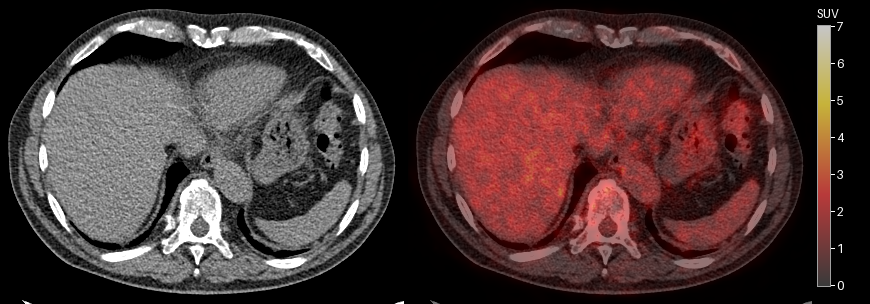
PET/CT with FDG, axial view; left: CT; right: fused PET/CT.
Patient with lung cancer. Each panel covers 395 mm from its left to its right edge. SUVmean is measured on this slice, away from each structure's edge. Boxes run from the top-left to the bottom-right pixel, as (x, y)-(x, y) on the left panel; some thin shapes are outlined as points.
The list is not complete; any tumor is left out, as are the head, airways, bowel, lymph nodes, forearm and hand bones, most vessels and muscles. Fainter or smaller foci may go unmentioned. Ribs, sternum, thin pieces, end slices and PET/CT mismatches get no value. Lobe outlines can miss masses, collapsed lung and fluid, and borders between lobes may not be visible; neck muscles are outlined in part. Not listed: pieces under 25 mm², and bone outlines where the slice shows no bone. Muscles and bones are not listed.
Level of the lung bases and upper abdomen.
Structures:
Liver: (46, 65)-(186, 241); SUVmean about 2.1
Left lower lobe: (238, 212)-(247, 234) and (276, 252)-(295, 254) and (249, 238)-(261, 247)
Right lower lobe: (168, 164)-(186, 189) and (80, 232)-(119, 248)
Right middle lobe: (76, 32)-(179, 68); SUVmean about 0.3
Spleen: outline (340, 180) (346, 180) (350, 185) (346, 205) (336, 221) (312, 241) (298, 247) (283, 244) (274, 241) (256, 224) (256, 218) (284, 222) (306, 214); SUVmean about 1.4
Stomach: (253, 103)-(307, 182); SUVmean about 1.6
Right ventricle: (196, 63)-(284, 127); SUVmean about 1.6
Aorta: (214, 161)-(252, 204); SUVmean about 1.6
Inferior vena cava: (170, 125)-(206, 157); SUVmean about 1.9